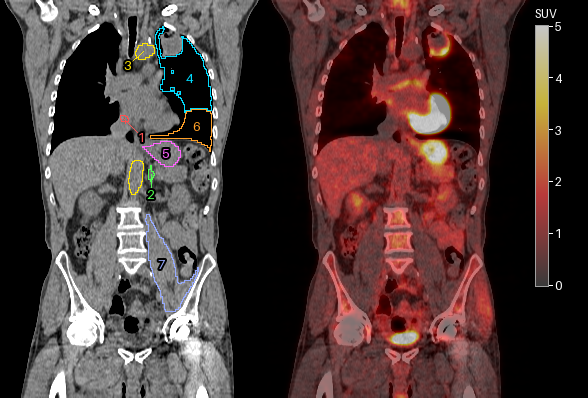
[18F]FDG PET/CT, coronal view; left: CT; right: fused PET/CT.
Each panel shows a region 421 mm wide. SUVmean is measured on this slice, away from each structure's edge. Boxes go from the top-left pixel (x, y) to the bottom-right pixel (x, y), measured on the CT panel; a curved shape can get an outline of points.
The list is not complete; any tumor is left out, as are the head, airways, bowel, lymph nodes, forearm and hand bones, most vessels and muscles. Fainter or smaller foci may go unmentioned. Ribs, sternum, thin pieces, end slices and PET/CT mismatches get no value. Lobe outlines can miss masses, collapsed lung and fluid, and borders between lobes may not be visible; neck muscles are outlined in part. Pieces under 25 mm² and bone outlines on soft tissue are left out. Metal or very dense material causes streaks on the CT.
The plane lies in the middle of the trunk.
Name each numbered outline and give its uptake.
1: right atrium
2: left adrenal gland
3: aorta, SUVmean 1.0, below the liver
4: left upper lobe, SUVmean 0.5, well below the liver
5: stomach, SUVmean 4.4, well above the liver
6: left lower lobe, SUVmean 0.3, well below the liver
7: left iliopsoas, SUVmean 0.6
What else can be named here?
Urinary bladder: (115, 330) to (151, 346); peak above SUV 5, the top of the scale
Left kidney: (167, 184) to (190, 213)
Right kidney: (78, 190) to (102, 215)
Liver: (51, 137) to (116, 217) and (120, 143) to (133, 159); SUVmean 1.4
Right lower lobe: (50, 107) to (117, 151) and (126, 131) to (131, 142); SUVmean 0.3, well below the liver
Right middle lobe: (54, 92) to (117, 112); SUVmean 0.5, well below the liver
Right upper lobe: (56, 23) to (119, 104); SUVmean 0.4, well below the liver
Pancreas: (155, 167) to (186, 179); SUVmean 2.0, above the liver
Left thyroid lobe: (138, 6) to (142, 16)
Myocardium: (146, 103) to (178, 132); above SUV 5, the top of the scale
Left atrium: (121, 86) to (161, 119); SUVmean 1.7, above the liver
Left ventricle: (150, 109) to (168, 125); above SUV 5, the top of the scale
Left iliac artery: (146, 268) to (153, 281) and (156, 289) to (159, 297)
Right iliac artery: (108, 280) to (116, 294)
Left iliac vein: (138, 265) to (145, 275)
Right iliac vein: (113, 263) to (121, 277) and (103, 295) to (110, 309)
Inferior vena cava: (110, 118) to (130, 174); SUVmean 0.8, below the liver
Pulmonary artery: (109, 73) to (141, 89) and (142, 64) to (153, 76); SUVmean 1.2, similar to the liver
Left gluteus medius: (207, 270) to (221, 326); SUVmean 1.6
Right gluteus medius: (40, 265) to (58, 324); SUVmean 0.6
Left gluteus minimus: (199, 280) to (208, 322); SUVmean 0.9
Right gluteus minimus: (56, 274) to (69, 324); SUVmean 0.9
Right iliopsoas: (70, 210) to (116, 309) and (68, 351) to (75, 363); SUVmean 0.6
Left hip bone: outline (206, 253) (210, 253) (210, 256) (213, 257) (214, 266) (206, 274) (200, 285) (196, 302) (197, 320) (194, 324) (192, 322) (181, 324) (175, 329) (175, 337) (165, 341) (162, 337) (162, 327) (167, 317) (177, 312) (184, 303) (195, 282); SUVmean 1.2
Left pubic bone: (135, 349) to (150, 363); SUVmean 1.1
Right ilium and acetabulum: outline (61, 250) (67, 255) (67, 267) (72, 276) (72, 281) (84, 301) (97, 312) (102, 321) (102, 343) (99, 341) (98, 330) (94, 329) (91, 324) (87, 322) (76, 322) (75, 324) (70, 320) (70, 289) (61, 268) (56, 262) (56, 257); SUVmean 1.2
Right pubic bone: (118, 349) to (131, 363); SUVmean 1.4
Left clavicle: (162, 4) to (175, 16); SUVmean 0.3
Right clavicle: (89, 6) to (98, 14)
Left femur: (178, 325) to (189, 339) and (195, 383) to (207, 397)
Right femur: (67, 319) to (96, 346) and (49, 368) to (65, 397); SUVmean 0.5
Right humerus: (36, 0) to (56, 22); SUVmean 0.5
Vertebrae (parts of three levels): (117, 208) to (142, 228) and (117, 231) to (145, 252) and (118, 257) to (145, 273); SUVmean 2.0
Right ribs: (87, 24) to (98, 33) and (73, 41) to (79, 48) and (60, 60) to (64, 68) and (54, 75) to (59, 83) and (51, 92) to (55, 100) and (49, 107) to (53, 115) and (49, 122) to (53, 134) and (46, 143) to (50, 153) and (45, 167) to (49, 177) and (50, 193) to (53, 204)
Left ribs: (164, 23) to (174, 31) and (187, 36) to (194, 42) and (202, 53) to (206, 61) and (209, 69) to (213, 78) and (211, 88) to (215, 98) and (212, 107) to (216, 117) and (212, 126) to (216, 138) and (211, 152) to (214, 164) and (212, 178) to (216, 189) and (204, 207) to (208, 213)
On PET there is increased uptake at (124, 332) to (149, 343), in or next to the urinary bladder (peak above SUV 5, the top of the scale).
Focal uptake in the left lung field, in or next to the left upper lobe, at (162, 41) to (183, 57): peak SUV 4.8 in this picture. A focus of increased uptake lies in the lower neck, near the midline, next to the left thyroid lobe, at (126, 0) to (139, 7); peak SUV 3.1 in this picture.